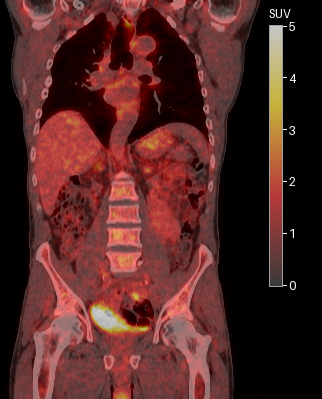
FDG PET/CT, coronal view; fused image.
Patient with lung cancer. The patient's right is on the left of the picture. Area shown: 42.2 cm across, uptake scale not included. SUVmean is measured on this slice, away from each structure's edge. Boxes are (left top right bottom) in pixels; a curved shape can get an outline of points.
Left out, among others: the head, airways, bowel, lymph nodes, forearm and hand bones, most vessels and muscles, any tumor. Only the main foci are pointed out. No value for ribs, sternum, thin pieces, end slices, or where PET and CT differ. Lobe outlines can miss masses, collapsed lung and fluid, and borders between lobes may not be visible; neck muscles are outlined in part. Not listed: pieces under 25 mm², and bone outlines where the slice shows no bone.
The plane lies in the middle of the trunk.
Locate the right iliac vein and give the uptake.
At (89 288 97 301) and (100 260 108 271); SUVmean 1.1, below the liver.
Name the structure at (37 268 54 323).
Right gluteus minimus, SUVmean 1.1.
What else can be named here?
Left iliopsoas: outline 141,202 143,202 151,226 158,234 162,244 168,262 169,275 186,270 195,253 197,253 198,257 197,267 193,274 183,286 164,301 155,287 152,273 147,269 144,259 143,240 141,239 141,230 143,229 143,219 140,216; SUVmean 0.8
Right gluteus medius: (23 262 43 329); SUVmean 0.7
Right upper lobe: (51 15 111 76); SUVmean 0.4, well below the liver
Left humerus: (208 0 240 23); SUVmean 0.5
Right ribs: (84 15 92 23) and (67 32 75 38) and (53 45 59 51) and (47 60 52 68) and (46 77 51 85) and (42 90 47 98) and (35 111 41 117) and (34 124 38 134) and (30 148 34 160) and (32 174 36 184) and (37 202 39 209)
Pancreas: (173 150 186 160)
Right humerus: (23 0 54 20); SUVmean 0.5
Right iliopsoas: outline 103,199 107,208 104,256 97,274 93,282 90,283 84,297 79,297 54,267 51,251 59,260 75,270 77,257 79,256 79,245 82,244 91,228; SUVmean 0.9
Right adrenal gland: (95 152 103 162)
Left gluteus medius: (202 264 220 327); SUVmean 0.8
Left clavicle: (173 0 184 8); SUVmean 1.1
Left iliac artery: (148 283 156 295)
Left scapula: (211 21 224 31) and (194 0 201 6); SUVmean 1.0
Right middle lobe: (48 73 89 96); SUVmean 0.3, well below the liver
Left ribs: (167 17 174 27) and (180 36 187 42) and (195 54 199 65) and (198 71 201 81) and (202 88 205 96) and (204 105 207 113) and (205 120 211 128) and (208 133 213 145) and (211 155 214 168) and (208 182 211 190)
Right femur: (32 317 82 398); SUVmean 0.9
Urinary bladder: (92 315 133 336); peak above SUV 5, the top of the scale
Left kidney: (143 167 151 173)
Left gluteus minimus: (191 277 206 327); SUVmean 0.9
Left pubic bone: (129 354 139 368); SUVmean 1.1
Left external iliac vein: (151 296 158 308)
Pulmonary artery: (134 62 151 74) and (96 69 113 80) and (154 77 158 81); SUVmean 1.0, below the liver
Right iliac artery: (94 272 106 291)
Liver: (35 112 99 214); SUVmean 1.7
Right pubic bone: (104 354 113 368); SUVmean 1.4
Left upper lobe: (137 9 201 96); SUVmean 0.4, well below the liver
Aorta: (110 109 137 160) and (136 37 154 53); SUVmean 1.1, below the liver
Left iliac vein: (133 264 147 278); SUVmean 1.1, below the liver
Right lower lobe: (40 90 115 147); SUVmean 0.4, well below the liver
Stomach: (135 135 170 158); SUVmean 1.9, similar to the liver
Left femur: (162 318 209 398); SUVmean 0.9
Right scapula: (29 15 50 29) and (60 0 67 10) and (23 82 25 91); SUVmean 1.1
Left lower lobe: (128 90 207 141); SUVmean 0.3, well below the liver
Vertebrae (parts of six levels): (122 0 139 10) and (115 172 127 177) and (109 182 137 199) and (107 204 139 222) and (107 227 140 246) and (106 251 139 271); SUVmean 2.0
Spleen: outline 169,124 186,124 198,131 205,144 206,162 199,160 197,152 179,134 173,134 172,132 151,134 155,129; SUVmean 0.9, below the liver
Right ilium and acetabulum: outline 43,242 48,244 48,258 52,267 83,303 89,320 90,336 92,337 90,342 87,340 86,330 83,325 79,325 74,319 57,317 54,314 57,306 57,296 51,275 42,262 37,259 37,249; SUVmean 1.5
Right clavicle: (73 0 83 10)
Left ilium and acetabulum: outline 202,244 210,251 211,261 198,275 191,292 189,306 187,307 191,315 189,321 184,319 169,321 167,325 164,327 162,325 159,328 158,342 152,342 155,324 164,303 168,302 196,271 199,263 199,245; SUVmean 1.5
Left atrium: (106 81 132 106); SUVmean 1.4, below the liver
On PET there is increased uptake at (91 307 126 329), in or next to the urinary bladder (peak above SUV 5, the top of the scale).
A focus of increased uptake lies in the chest, near the midline, at (125 22 130 27); peak SUV 3.2 in this picture.
There is increased uptake at (140 328 145 329) (peak SUV 4.1 in this picture).